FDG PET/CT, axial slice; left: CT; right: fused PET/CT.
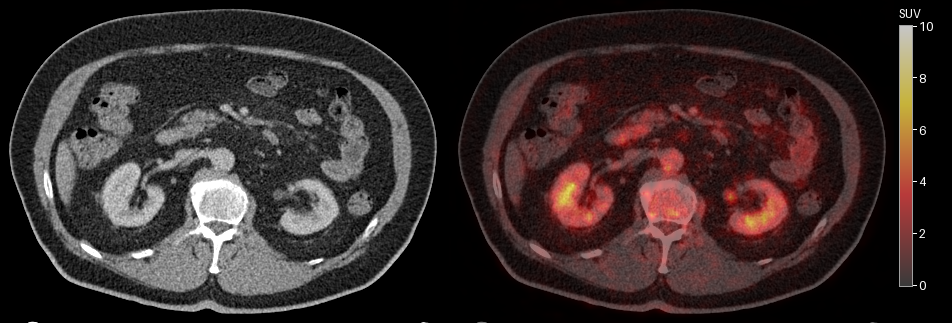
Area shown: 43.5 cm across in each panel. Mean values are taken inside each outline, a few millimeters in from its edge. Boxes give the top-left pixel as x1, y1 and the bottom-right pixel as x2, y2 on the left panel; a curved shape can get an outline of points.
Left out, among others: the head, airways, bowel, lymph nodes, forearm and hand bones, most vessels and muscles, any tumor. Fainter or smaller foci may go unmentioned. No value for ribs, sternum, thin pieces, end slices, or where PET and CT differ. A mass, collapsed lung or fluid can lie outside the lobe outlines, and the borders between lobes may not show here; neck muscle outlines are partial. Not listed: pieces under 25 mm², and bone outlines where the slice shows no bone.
Abdomen.
Structures:
- Left kidney: x1=280 y1=179 x2=338 y2=234; SUVmean 4.1
- Right kidney: x1=102 y1=162 x2=164 y2=226; SUVmean 4.0
- Liver: x1=56 y1=141 x2=75 y2=205
- Pancreas: x1=180 y1=109 x2=221 y2=135; SUVmean 2.1
- Aorta: x1=211 y1=147 x2=233 y2=169; SUVmean 3.0
- Inferior vena cava: x1=176 y1=149 x2=192 y2=160
- Left deep back muscles: x1=222 y1=242 x2=299 y2=291; SUVmean 0.8
- Right deep back muscles: x1=122 y1=242 x2=209 y2=288; SUVmean 0.8
- Right psoas: x1=185 y1=206 x2=190 y2=221
- Vertebra: x1=191 y1=181 x2=247 y2=272; SUVmean 3.4
- Right ribs: x1=43 y1=172 x2=52 y2=195 and x1=80 y1=244 x2=99 y2=257 and x1=131 y1=250 x2=150 y2=257
- Left ribs: x1=365 y1=219 x2=376 y2=235 and x1=310 y1=258 x2=323 y2=263
On PET there is increased uptake at x1=296 y1=211 x2=324 y2=228, in or next to the left kidney (peak SUV 6.5 in this picture). Increased uptake in or close to the right kidney lies at x1=108 y1=182 x2=126 y2=206; peak SUV 7.5 in this picture.